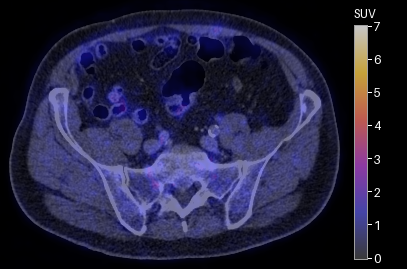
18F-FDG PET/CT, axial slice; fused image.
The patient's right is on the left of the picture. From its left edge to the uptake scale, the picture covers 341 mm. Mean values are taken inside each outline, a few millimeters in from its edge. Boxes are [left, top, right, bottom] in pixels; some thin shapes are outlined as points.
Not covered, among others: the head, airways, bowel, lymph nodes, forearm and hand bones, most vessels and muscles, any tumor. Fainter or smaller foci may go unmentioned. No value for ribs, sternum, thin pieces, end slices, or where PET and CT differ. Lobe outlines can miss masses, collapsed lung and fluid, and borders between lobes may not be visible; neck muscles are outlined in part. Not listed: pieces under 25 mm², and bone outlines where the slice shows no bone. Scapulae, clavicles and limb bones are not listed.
Pelvis.
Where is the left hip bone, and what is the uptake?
Outline 303,90 313,91 318,96 318,109 270,156 259,176 249,217 239,226 228,229 225,202 242,175 243,161 262,158 296,127 300,115 299,96; SUVmean 1.0.
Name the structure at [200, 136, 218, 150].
Left iliac vein.
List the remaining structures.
Right gluteus maximus: outline 46,193 96,211 112,221 121,230 121,235 108,237 53,214 43,203 42,196; SUVmean 0.6
Left iliac artery: [208, 125, 218, 137]
Right deep back muscles: [150, 215, 179, 238]; SUVmean 0.6
Left gluteus maximus: [254, 195, 298, 224]; SUVmean 0.6
Right gluteus minimus: outline 49,108 52,110 53,120 59,132 76,155 69,153 54,138 51,122 49,121
Sacrum: [125, 150, 241, 226]; SUVmean 1.1
Right iliac artery: [160, 131, 167, 138]
Right iliac vein: [143, 139, 159, 153]
Right gluteus medius: [28, 116, 105, 206]; SUVmean 0.7
Right hip bone: outline 60,87 68,88 67,123 76,141 103,164 121,165 125,186 144,210 145,229 142,234 134,234 120,223 99,171 60,132 49,100 51,90; SUVmean 1.0
Left iliopsoas: [219, 98, 299, 157]; SUVmean 0.7
Right iliopsoas: [68, 107, 141, 163]; SUVmean 0.7
Left deep back muscles: [191, 210, 221, 235]; SUVmean 0.7
Left gluteus medius: [259, 114, 319, 203]; SUVmean 0.7